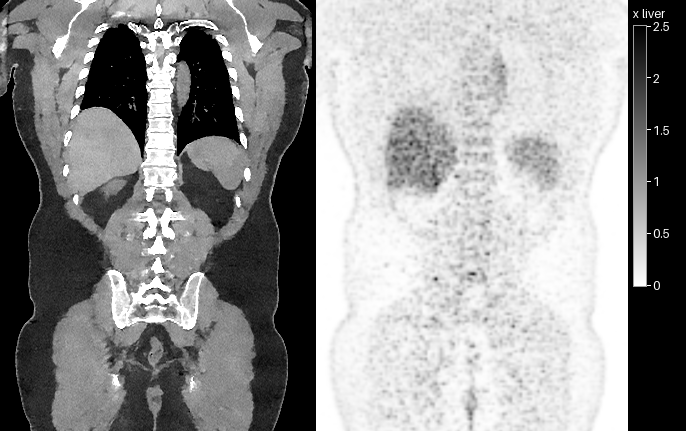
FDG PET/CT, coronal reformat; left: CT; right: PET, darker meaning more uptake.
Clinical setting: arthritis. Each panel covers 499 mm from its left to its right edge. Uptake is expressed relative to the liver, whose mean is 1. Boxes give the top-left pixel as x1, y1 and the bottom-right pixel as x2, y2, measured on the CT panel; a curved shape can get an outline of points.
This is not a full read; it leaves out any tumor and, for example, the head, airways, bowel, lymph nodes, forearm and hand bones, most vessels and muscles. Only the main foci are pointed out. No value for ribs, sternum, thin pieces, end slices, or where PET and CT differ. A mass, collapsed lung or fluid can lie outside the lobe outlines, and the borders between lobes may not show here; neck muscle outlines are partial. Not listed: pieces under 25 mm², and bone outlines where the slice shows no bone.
The plane lies in the back part of the trunk.
Outlined structures:
Right kidney: x1=103 y1=179 x2=125 y2=193; mean uptake 1.2 times the liver's
Liver: x1=68 y1=106 x2=140 y2=194; here 1.1 times the whole liver's mean
Left lower lobe: x1=178 y1=39 x2=238 y2=153; mean uptake 0.2 times the liver's
Right lower lobe: x1=80 y1=57 x2=146 y2=154; mean uptake 0.3 times the liver's
Left upper lobe: outline 192,27 204,31 212,39 215,39 223,61 197,45 195,41 183,38; mean uptake 0.3 times the liver's
Right upper lobe: x1=88 y1=24 x2=142 y2=78; mean uptake 0.3 times the liver's
Spleen: x1=186 y1=136 x2=242 y2=188; mean uptake 0.8 times the liver's
Aorta: x1=177 y1=61 x2=190 y2=106; mean uptake 0.8 times the liver's
Left deep back muscles: x1=164 y1=225 x2=201 y2=285 and x1=161 y1=0 x2=181 y2=25; mean uptake 0.3 times the liver's
Right deep back muscles: x1=112 y1=236 x2=151 y2=288 and x1=134 y1=0 x2=154 y2=28; mean uptake 0.3 times the liver's
Left gluteus maximus: x1=188 y1=304 x2=251 y2=430; mean uptake 0.2 times the liver's
Right gluteus maximus: x1=55 y1=300 x2=119 y2=430; mean uptake 0.2 times the liver's
Left gluteus medius: x1=199 y1=279 x2=218 y2=325; mean uptake 0.3 times the liver's
Right gluteus medius: x1=93 y1=276 x2=111 y2=321; mean uptake 0.2 times the liver's
Left psoas: x1=177 y1=196 x2=182 y2=199
Right psoas: x1=136 y1=187 x2=142 y2=200
Left ilium: x1=180 y1=271 x2=203 y2=328; mean uptake 0.3 times the liver's
Left ischium: x1=190 y1=377 x2=193 y2=390
Right ilium: x1=107 y1=270 x2=128 y2=326; mean uptake 0.4 times the liver's
Right ischium: x1=112 y1=374 x2=118 y2=388
Sacrum: x1=126 y1=292 x2=182 y2=325; mean uptake 0.4 times the liver's
Left scapula: outline 226,0 232,0 235,8 242,12 247,30 250,34 256,36 260,42 256,53 253,53 252,47 250,46 243,16; mean uptake 0.4 times the liver's
Right scapula: outline 76,0 94,0 91,0 85,8 79,11 71,22 64,46 60,55 56,58 52,47 58,37 67,33 70,21 81,8 79,1; mean uptake 0.2 times the liver's
Vertebrae (parts of 17 levels): x1=156 y1=4 x2=160 y2=14 and x1=154 y1=17 x2=162 y2=26 and x1=138 y1=21 x2=178 y2=39 and x1=163 y1=39 x2=172 y2=46 and x1=147 y1=40 x2=154 y2=49 and x1=161 y1=55 x2=171 y2=70 and x1=151 y1=57 x2=159 y2=70 and x1=149 y1=72 x2=171 y2=86 and x1=149 y1=87 x2=170 y2=101 and x1=147 y1=102 x2=171 y2=116 and x1=147 y1=117 x2=172 y2=131 and x1=145 y1=132 x2=174 y2=146 and x1=142 y1=149 x2=174 y2=165 and x1=143 y1=166 x2=174 y2=184 and x1=146 y1=187 x2=154 y2=199 and x1=166 y1=189 x2=171 y2=199 and x1=133 y1=207 x2=157 y2=236 and x1=159 y1=207 x2=183 y2=235 and x1=143 y1=227 x2=148 y2=236 and x1=169 y1=227 x2=174 y2=236 and x1=149 y1=235 x2=165 y2=251 and x1=152 y1=256 x2=163 y2=271 and outline 155,276 157,276 160,283 168,289 161,289 158,285 151,285 142,291 142,284 148,285; mean uptake 0.6 times the liver's
Right ribs: x1=127 y1=22 x2=138 y2=31 and x1=94 y1=24 x2=107 y2=31 and x1=88 y1=39 x2=98 y2=46 and x1=140 y1=42 x2=146 y2=46 and x1=84 y1=52 x2=93 y2=61 and x1=145 y1=54 x2=151 y2=63 and x1=80 y1=69 x2=87 y2=78 and x1=147 y1=69 x2=151 y2=79 and x1=146 y1=84 x2=148 y2=91 and x1=76 y1=86 x2=83 y2=96 and x1=71 y1=105 x2=79 y2=119 and x1=63 y1=131 x2=70 y2=145 and x1=63 y1=165 x2=67 y2=175 and x1=73 y1=195 x2=76 y2=204
Left ribs: x1=183 y1=20 x2=217 y2=29 and x1=216 y1=35 x2=226 y2=44 and x1=173 y1=37 x2=180 y2=44 and x1=222 y1=51 x2=231 y2=60 and x1=169 y1=52 x2=174 y2=64 and x1=171 y1=67 x2=174 y2=76 and x1=228 y1=69 x2=235 y2=80 and x1=232 y1=86 x2=238 y2=99 and x1=235 y1=107 x2=242 y2=121 and x1=240 y1=134 x2=246 y2=148 and x1=244 y1=169 x2=249 y2=179 and x1=235 y1=197 x2=239 y2=206